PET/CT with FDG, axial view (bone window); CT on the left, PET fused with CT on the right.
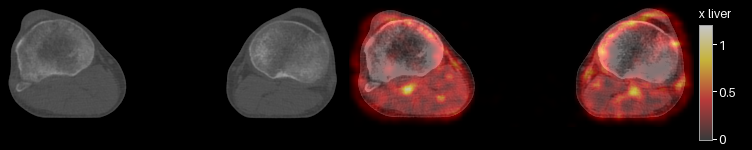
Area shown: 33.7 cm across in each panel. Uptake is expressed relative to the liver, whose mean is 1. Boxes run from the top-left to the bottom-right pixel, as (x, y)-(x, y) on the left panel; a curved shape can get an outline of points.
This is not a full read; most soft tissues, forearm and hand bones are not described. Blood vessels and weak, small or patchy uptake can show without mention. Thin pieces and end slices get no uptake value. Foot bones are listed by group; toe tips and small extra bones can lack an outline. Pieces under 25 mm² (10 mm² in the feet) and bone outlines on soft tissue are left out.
Level of the knees.
The right fibula is at (16, 81)-(30, 91). Left tibia, (249, 21)-(328, 82), mean uptake 0.1 times the liver's. The right tibia is at (16, 19)-(93, 83), mean uptake 0.1 times the liver's.